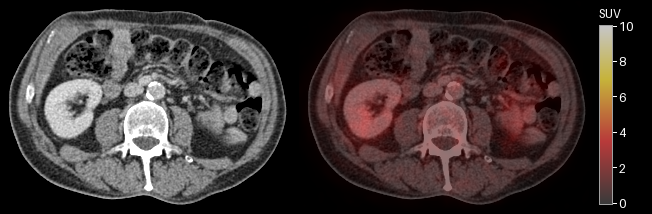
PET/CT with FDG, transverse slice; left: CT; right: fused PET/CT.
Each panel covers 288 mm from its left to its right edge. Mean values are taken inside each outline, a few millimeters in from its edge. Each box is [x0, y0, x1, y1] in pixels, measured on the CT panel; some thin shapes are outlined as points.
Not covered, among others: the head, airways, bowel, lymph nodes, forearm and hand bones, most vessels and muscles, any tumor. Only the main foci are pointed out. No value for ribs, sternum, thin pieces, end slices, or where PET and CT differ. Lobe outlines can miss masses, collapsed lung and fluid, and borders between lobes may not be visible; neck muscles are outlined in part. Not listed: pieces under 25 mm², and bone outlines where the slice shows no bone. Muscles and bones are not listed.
Abdominal level.
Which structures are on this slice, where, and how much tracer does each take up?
| Structure | Location | Uptake |
|---|---|---|
| right kidney | [44, 79, 101, 137] | SUVmean 1.8 |
| liver | [42, 73, 47, 83] | - |
| aorta | [147, 81, 164, 98] | SUVmean 1.4 |
| inferior vena cava | [124, 82, 143, 95] | - |